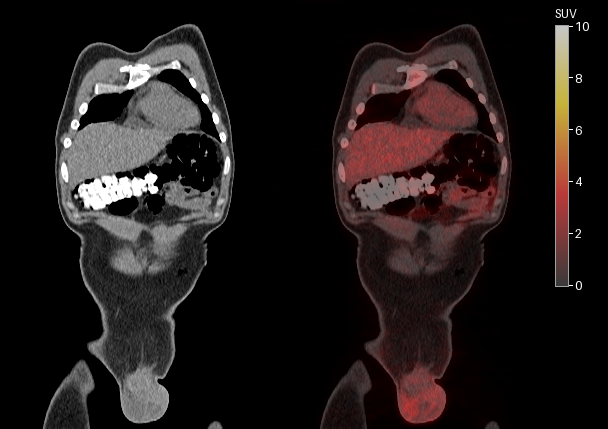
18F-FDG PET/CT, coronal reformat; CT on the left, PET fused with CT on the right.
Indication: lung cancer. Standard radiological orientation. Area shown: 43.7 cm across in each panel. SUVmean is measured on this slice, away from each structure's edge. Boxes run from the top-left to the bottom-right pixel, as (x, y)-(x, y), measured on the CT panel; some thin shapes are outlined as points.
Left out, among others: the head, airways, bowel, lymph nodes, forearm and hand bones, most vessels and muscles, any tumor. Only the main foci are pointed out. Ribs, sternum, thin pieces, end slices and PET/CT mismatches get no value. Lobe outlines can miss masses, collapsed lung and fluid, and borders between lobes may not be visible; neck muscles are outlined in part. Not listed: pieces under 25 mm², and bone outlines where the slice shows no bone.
The plane lies in the front part of the trunk.
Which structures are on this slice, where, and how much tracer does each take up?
The liver is at (67, 124)-(172, 186), SUVmean 2.1. Left lower lobe at (211, 133)-(217, 136). The right middle lobe is at (80, 92)-(130, 126), SUVmean 0.5. The left upper lobe is at outline (164, 71) (178, 71) (184, 77) (209, 112) (210, 121) (215, 132) (205, 132) (200, 128) (202, 116) (198, 102) (179, 91) (168, 81) (158, 78), SUVmean 0.2. Myocardium at (175, 99)-(198, 125). Left ventricle at (186, 114)-(193, 121). Right ventricle (141, 84)-(182, 128): SUVmean 1.6. Sternum at (127, 64)-(150, 87). Right ribs at (95, 86)-(97, 93) and (79, 103)-(87, 113) and (72, 120)-(78, 128) and (65, 139)-(70, 147) and (62, 163)-(67, 181). The left ribs are at (172, 62)-(179, 68) and (189, 79)-(194, 87) and (201, 94)-(207, 104) and (211, 114)-(217, 123) and (219, 133)-(224, 141) and (224, 157)-(229, 173).